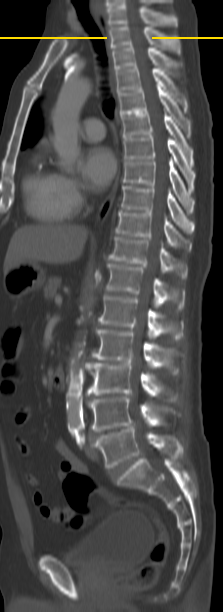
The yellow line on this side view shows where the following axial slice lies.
The line crosses the T2 vertebral body.
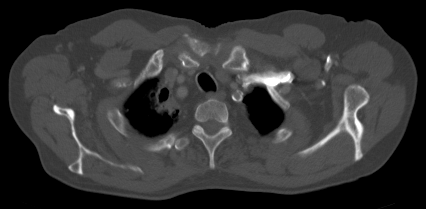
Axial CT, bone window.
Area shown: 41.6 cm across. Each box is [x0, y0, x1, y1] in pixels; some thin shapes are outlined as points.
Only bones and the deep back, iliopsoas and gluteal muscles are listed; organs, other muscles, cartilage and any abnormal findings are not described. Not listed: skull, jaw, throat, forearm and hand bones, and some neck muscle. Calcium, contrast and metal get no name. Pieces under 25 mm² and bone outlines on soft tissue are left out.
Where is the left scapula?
Outline 351,85 359,85 369,97 357,112 363,126 361,157 353,159 353,143 346,134 336,136 307,156 300,156 300,152 316,144 337,125 343,113 345,91.
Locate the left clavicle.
At [223, 45, 249, 71].
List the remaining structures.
Right scapula: outline 55,104 73,111 75,134 84,147 114,163 136,165 143,173 111,165 94,156 84,158 83,174 71,171 68,166 77,158 79,149 68,120 54,112
Part of T3: [175, 138, 188, 150] and [194, 126, 202, 130]
Right clavicle: [178, 51, 198, 67]
Right 1st rib: outline 160,49 162,66 159,73 154,76 146,76 134,86 152,55
Right 3rd rib: [149, 133, 178, 150]
Left 2nd rib: [274, 129, 291, 142]
T2 vertebra: [195, 100, 227, 123] and outline 222,127 228,127 231,134 217,144 213,151 211,167 208,149 203,141 192,133 192,129 202,129 206,134 214,135
Left deep back muscles: [218, 140, 248, 168]
Right deep back muscles: [174, 141, 205, 168]
Right 2nd rib: [108, 111, 127, 136]
Left 1st rib: outline 262,74 265,74 273,83 276,83 274,90 283,100 287,101 288,108 283,108 274,100 268,91 268,87 260,82 258,75
Sternum: [181, 35, 223, 57]